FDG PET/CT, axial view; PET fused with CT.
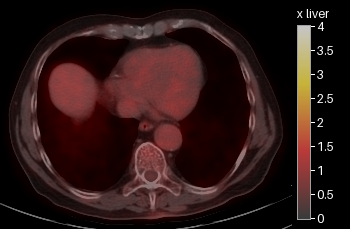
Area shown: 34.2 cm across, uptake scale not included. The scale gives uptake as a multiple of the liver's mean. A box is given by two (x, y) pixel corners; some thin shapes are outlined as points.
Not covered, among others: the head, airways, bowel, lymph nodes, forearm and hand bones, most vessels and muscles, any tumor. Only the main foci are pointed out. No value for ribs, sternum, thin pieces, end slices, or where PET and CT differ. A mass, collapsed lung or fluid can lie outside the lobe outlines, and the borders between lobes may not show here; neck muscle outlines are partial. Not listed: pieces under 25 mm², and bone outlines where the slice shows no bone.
Lower chest and upper abdomen.
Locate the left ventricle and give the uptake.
At (157, 49)-(196, 111); mean uptake 0.8 times the liver's.
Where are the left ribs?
At (213, 32)-(232, 47) and (242, 66)-(249, 81) and (248, 91)-(254, 104) and (249, 114)-(254, 130) and (232, 148)-(245, 173) and (185, 184)-(216, 193).
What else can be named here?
Sternum: (133, 27)-(148, 38)
Aorta: (154, 123)-(182, 150); mean uptake 0.8 times the liver's
Right lower lobe: (37, 73)-(137, 190); mean uptake 0.3 times the liver's
Left deep back muscles: (157, 192)-(192, 208); mean uptake 0.3 times the liver's
Liver: (49, 64)-(95, 116); here 0.9 times the whole liver's mean
Right deep back muscles: (105, 192)-(147, 208); mean uptake 0.3 times the liver's
Right ventricle: (120, 46)-(170, 96); mean uptake 0.7 times the liver's
Right ribs: (34, 54)-(45, 78) and (31, 93)-(36, 112) and (33, 124)-(39, 140) and (41, 152)-(52, 172) and (70, 189)-(100, 198)
Right atrium: (106, 76)-(146, 114); mean uptake 0.7 times the liver's
Vertebrae (parts of two levels): (123, 142)-(179, 195) and (149, 192)-(154, 208); mean uptake 0.7 times the liver's
Right middle lobe: (42, 37)-(121, 75); mean uptake 0.2 times the liver's
Left lower lobe: (176, 68)-(248, 186); mean uptake 0.2 times the liver's
Myocardium: outline (180, 44) (192, 47) (200, 56) (203, 81) (195, 105) (188, 112) (173, 116) (166, 112) (177, 110) (187, 103) (197, 79) (197, 63) (188, 50) (177, 49) (170, 56) (166, 81) (157, 97) (156, 106) (152, 103) (150, 94) (166, 53) (171, 47)
Inferior vena cava: (117, 105)-(139, 117)
Left upper lobe: (169, 28)-(238, 76); mean uptake 0.1 times the liver's